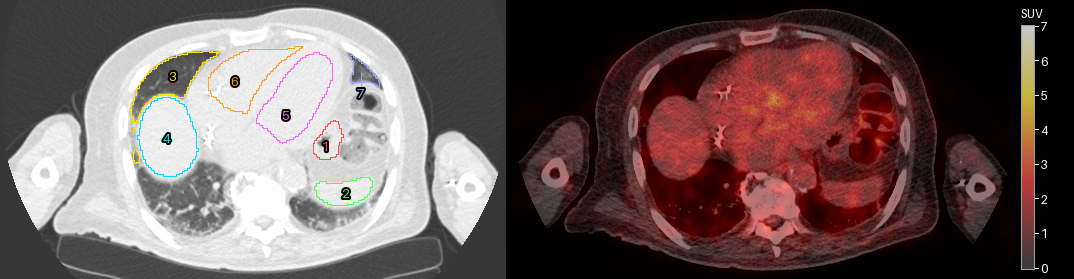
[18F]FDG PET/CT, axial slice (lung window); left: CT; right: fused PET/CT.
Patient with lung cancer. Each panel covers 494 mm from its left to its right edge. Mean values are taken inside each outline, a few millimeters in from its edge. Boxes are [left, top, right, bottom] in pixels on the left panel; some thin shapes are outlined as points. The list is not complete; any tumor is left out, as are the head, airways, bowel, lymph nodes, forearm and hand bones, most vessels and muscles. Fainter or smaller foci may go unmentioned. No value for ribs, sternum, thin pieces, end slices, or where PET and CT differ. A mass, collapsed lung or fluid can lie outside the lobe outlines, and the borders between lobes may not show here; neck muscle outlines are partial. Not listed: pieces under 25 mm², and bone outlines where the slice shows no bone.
Level of the lung bases and upper abdomen.
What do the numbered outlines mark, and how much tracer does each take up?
1: stomach, SUVmean about 1.4, below the liver
2: spleen, SUVmean about 1.9, similar to the liver
3: right middle lobe, SUVmean about 0.7, well below the liver
4: liver, SUVmean about 2.0
5: left ventricle, SUVmean about 2.3, above the liver
6: right ventricle, SUVmean about 1.9, similar to the liver
7: left upper lobe
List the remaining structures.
Left lower lobe: [290, 186, 367, 231] and [369, 174, 386, 206]; SUVmean about 1.1, below the liver
Right lower lobe: [134, 158, 233, 237]; SUVmean about 1.1, below the liver
Myocardium: outline 311,44 321,44 335,52 341,61 341,83 318,133 302,147 287,148 283,143 298,137 308,127 333,80 333,63 326,54 313,51 300,57 281,78 272,96 262,104 255,119 248,111 268,75 282,61; SUVmean about 1.9, similar to the liver
Left atrium: [230, 124, 279, 165]; SUVmean about 1.9, similar to the liver
Right atrium: [190, 91, 246, 148]; SUVmean about 2.0, similar to the liver
Aorta: [277, 161, 306, 191]; SUVmean about 1.8, similar to the liver
Left deep back muscles: [273, 237, 316, 256]; SUVmean about 1.0
Right deep back muscles: [217, 238, 261, 256]; SUVmean about 0.8
Left humerus: [456, 173, 484, 201]; SUVmean about 0.6
Right humerus: [32, 157, 58, 187]; SUVmean about 0.8
Sternum: [230, 28, 265, 44]
Vertebrae (parts of three levels): [241, 181, 284, 219] and [248, 223, 255, 227] and [247, 228, 282, 242] and [263, 246, 269, 256]
Right ribs: [130, 66, 147, 90] and [119, 108, 127, 137] and [123, 152, 135, 187] and outline 142,211 147,212 170,234 173,242 181,247 173,247 160,239 146,224 and [236, 216, 246, 232]
Left ribs: [344, 44, 369, 62] and [384, 78, 395, 105] and [391, 118, 398, 153] and outline 393,171 395,171 395,179 389,199 378,217 364,230 373,219 374,209 384,193 388,178 and [281, 209, 296, 231]